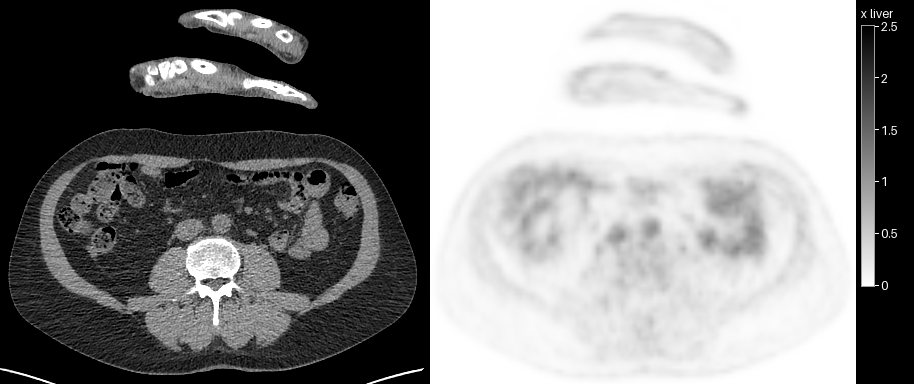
[18F]FDG PET/CT, axial view; left: CT; right: PET, darker meaning more uptake.
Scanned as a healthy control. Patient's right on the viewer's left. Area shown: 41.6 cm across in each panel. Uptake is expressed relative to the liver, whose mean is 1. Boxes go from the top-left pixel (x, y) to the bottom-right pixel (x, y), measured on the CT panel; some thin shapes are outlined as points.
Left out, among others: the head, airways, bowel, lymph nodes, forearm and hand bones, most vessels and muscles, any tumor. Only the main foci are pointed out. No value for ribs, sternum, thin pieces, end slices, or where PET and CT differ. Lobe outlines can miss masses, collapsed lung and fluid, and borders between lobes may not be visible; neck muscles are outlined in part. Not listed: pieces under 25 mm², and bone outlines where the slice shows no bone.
The slice passes through the abdomen.
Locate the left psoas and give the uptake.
At (241, 245) to (277, 287); mean uptake 0.3 times the liver's.
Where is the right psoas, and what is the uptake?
At (152, 248) to (186, 292); mean uptake 0.3 times the liver's.
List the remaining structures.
Right deep back muscles: (149, 302) to (211, 347); mean uptake 0.2 times the liver's
Vertebra: (186, 239) to (242, 324); mean uptake 0.5 times the liver's
Left deep back muscles: (221, 298) to (285, 344); mean uptake 0.2 times the liver's
Inferior vena cava: (174, 218) to (201, 240); mean uptake 0.7 times the liver's
Aorta: (211, 213) to (230, 232); mean uptake 0.8 times the liver's